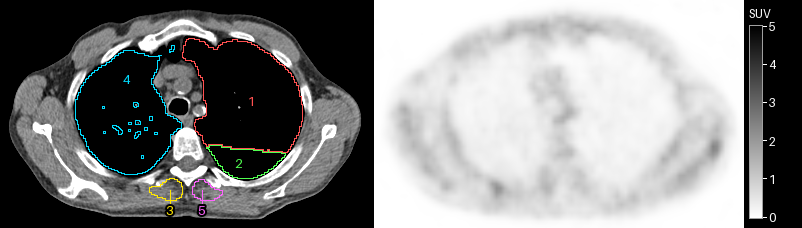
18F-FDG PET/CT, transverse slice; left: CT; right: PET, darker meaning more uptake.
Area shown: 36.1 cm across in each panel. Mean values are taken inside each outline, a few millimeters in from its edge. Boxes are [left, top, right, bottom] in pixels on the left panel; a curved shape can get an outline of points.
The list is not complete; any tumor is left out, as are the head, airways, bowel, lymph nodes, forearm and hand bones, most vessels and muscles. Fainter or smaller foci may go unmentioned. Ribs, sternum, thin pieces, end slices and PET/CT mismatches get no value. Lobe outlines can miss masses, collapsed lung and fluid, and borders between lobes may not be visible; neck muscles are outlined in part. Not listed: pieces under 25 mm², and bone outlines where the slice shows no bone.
Thoracic level.
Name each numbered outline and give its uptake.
1: upper lobe of the left lung, mean SUV 0.2
2: lower lobe of the left lung, mean SUV 0.3
3: right paraspinal muscles, mean SUV 1.2
4: upper lobe of the right lung, mean SUV 0.3
5: left paraspinal muscles, mean SUV 0.9
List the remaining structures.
Left scapula: outline 328,124 335,126 334,135 322,143 310,162 296,176 297,179 292,179 286,184 282,195 265,197 266,193 288,181 305,164 321,141 323,127
Right scapula: outline 34,123 51,127 51,141 62,161 79,178 102,188 106,198 89,188 82,189 74,197 60,192 59,189 70,184 71,176 47,137 33,129; mean SUV 1.0
Sternum: [151, 18, 212, 47]
Vertebrae (parts of two levels): [174, 130, 202, 160] and [171, 167, 205, 185] and [208, 176, 219, 186]; mean SUV 1.0
Right ribs: [101, 42, 128, 63] and [68, 73, 84, 104] and [78, 150, 111, 175] and [142, 172, 158, 183]
Left ribs: [231, 32, 253, 41] and [274, 50, 291, 68] and [302, 85, 311, 112] and outline 297,147 299,152 293,163 282,174 261,185 222,184 211,168 240,181 253,181 271,172